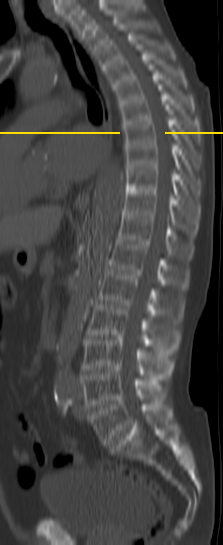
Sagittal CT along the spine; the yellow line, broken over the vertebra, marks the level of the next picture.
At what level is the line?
Level: T7.
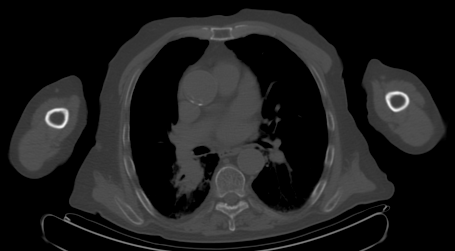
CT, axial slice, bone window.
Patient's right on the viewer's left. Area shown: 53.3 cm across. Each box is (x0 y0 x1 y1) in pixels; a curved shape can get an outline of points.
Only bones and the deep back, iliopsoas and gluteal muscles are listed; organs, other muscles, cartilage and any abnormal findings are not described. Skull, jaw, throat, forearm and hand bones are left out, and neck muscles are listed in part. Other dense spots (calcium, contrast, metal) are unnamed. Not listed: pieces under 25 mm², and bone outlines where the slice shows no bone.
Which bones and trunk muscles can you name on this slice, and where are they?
Labeled structures:
Part of T6: (229 217 234 230)
T7 vertebra: (215 167 244 197) and (216 202 247 217)
Left 4th rib: (311 67 325 94)
Left 5th rib: (327 113 333 130)
Left 6th rib: (325 146 333 166)
Left 7th rib: (310 181 325 204)
Right 4th rib: (125 73 138 105)
Right 5th rib: (123 126 129 144)
Right 6th rib: (124 159 134 177)
Right 7th rib: (136 190 153 215)
Sternum: (208 27 234 40)
Left humerus: (385 90 409 111)
Right humerus: (44 107 69 129)
Left scapula: (324 193 337 210)
Right scapula: outline 118,199 127,204 142,222 135,223 129,219 119,206 117,202
Left deep back muscles: (236 211 265 227)
Right deep back muscles: (200 213 226 229)